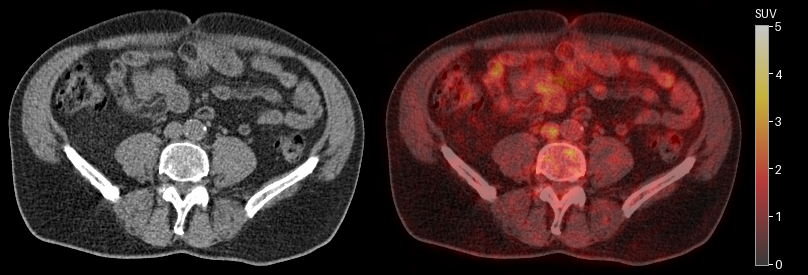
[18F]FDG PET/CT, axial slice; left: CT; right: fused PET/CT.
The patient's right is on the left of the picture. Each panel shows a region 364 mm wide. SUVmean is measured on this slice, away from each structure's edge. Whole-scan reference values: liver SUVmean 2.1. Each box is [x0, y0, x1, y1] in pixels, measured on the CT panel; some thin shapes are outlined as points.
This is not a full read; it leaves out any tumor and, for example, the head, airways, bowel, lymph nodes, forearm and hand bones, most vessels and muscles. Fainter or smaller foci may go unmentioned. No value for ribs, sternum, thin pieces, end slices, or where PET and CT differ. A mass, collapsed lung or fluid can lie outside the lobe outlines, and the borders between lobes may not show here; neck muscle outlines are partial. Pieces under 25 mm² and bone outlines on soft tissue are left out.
Lower abdomen, at the iliac crests.
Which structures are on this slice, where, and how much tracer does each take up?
Structures:
Aorta: [185, 120, 205, 137]; mean SUV 1.5, below the liver
IVC: [165, 121, 182, 137]; mean SUV 2.4, similar to the liver
Left paraspinal muscles: [188, 203, 242, 245]; mean SUV 0.8
Right paraspinal muscles: [119, 194, 171, 242]; mean SUV 0.8
Right gluteus medius: [77, 177, 84, 183]
Left psoas muscle: [214, 137, 253, 182]; mean SUV 1.1
Right psoas muscle: [115, 134, 158, 177]; mean SUV 0.9
Left iliac bone: outline 316,155 318,160 310,173 266,200 253,216 246,214 245,206 252,195 292,174 308,158; mean SUV 1.0
Right iliac bone: outline 65,144 118,189 116,202 105,197 72,163; mean SUV 1.0
Vertebrae (parts of two levels): [160, 143, 208, 180] and [197, 186, 208, 205] and outline 169,188 182,201 192,191 198,192 204,200 204,205 202,202 194,203 188,209 182,221 182,233 174,230 179,217 176,206 163,197; mean SUV 1.8